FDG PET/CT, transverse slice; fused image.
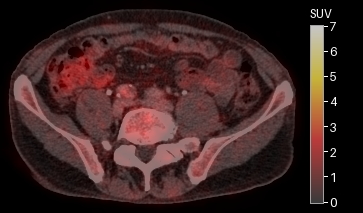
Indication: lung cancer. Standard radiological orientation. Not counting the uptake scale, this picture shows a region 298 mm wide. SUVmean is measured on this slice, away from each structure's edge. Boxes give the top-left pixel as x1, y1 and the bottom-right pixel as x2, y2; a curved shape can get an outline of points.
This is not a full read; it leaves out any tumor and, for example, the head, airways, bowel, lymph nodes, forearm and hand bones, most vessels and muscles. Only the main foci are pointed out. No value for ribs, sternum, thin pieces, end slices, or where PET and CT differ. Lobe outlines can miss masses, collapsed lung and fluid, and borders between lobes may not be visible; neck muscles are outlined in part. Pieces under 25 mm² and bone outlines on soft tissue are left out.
The slice passes through the pelvis.
Left common iliac artery: x1=147 y1=88 x2=164 y2=97. Right common iliac artery: x1=116 y1=85 x2=135 y2=97. Left iliac vein: x1=142 y1=97 x2=172 y2=110. Left common iliac vein: x1=125 y1=98 x2=133 y2=104. The right common iliac vein is at x1=111 y1=98 x2=126 y2=116. The left deep back muscles are at x1=154 y1=168 x2=186 y2=196, SUVmean 0.7. Right deep back muscles x1=105 y1=166 x2=143 y2=197: SUVmean 0.5. Left gluteus medius, outline 281,111 283,124 257,153 226,170 211,171 214,160 225,148 260,128, SUVmean 0.5. Right gluteus medius, outline 20,106 75,149 83,163 81,170 42,144 20,117, SUVmean 0.5. Left psoas, x1=176 y1=92 x2=218 y2=134, SUVmean 0.6. The left iliacus is at outline 265,103 266,107 263,111 249,124 220,136 217,134 221,129 232,126 242,118 258,111. Right psoas, x1=76 y1=91 x2=110 y2=136, SUVmean 0.8. Right iliacus at outline 40,103 44,103 56,114 70,118 83,134 73,133 54,124 42,110. Left ilium outline 284,80 289,81 292,91 289,104 224,145 213,157 204,179 193,184 187,169 201,154 205,143 211,138 235,134 257,120 267,110 274,91: SUVmean 1.2. Right ilium, outline 20,74 29,78 39,108 54,125 82,140 89,140 103,169 101,181 91,179 84,160 69,139 16,99 14,81, SUVmean 1.2. Sacrum x1=164 y1=137 x2=200 y2=156 and x1=102 y1=141 x2=110 y2=148: SUVmean 0.9. The vertebra is at x1=119 y1=109 x2=175 y2=144 and outline 131,151 145,165 159,151 166,151 175,160 154,167 149,172 149,188 145,190 145,172 136,165 117,162, SUVmean 1.7.